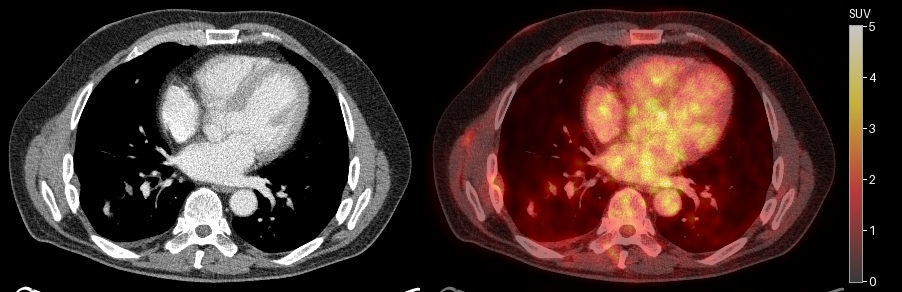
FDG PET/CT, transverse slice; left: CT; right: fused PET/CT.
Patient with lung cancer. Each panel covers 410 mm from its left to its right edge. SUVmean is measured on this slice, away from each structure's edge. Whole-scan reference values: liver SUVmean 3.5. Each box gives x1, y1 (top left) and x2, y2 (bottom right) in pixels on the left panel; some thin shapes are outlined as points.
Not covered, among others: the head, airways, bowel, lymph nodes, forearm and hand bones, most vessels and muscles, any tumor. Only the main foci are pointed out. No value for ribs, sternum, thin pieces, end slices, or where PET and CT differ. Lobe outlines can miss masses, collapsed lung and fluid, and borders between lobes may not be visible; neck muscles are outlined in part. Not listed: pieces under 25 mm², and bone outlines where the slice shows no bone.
Thoracic level.
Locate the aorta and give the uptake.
At x1=230 y1=190 x2=257 y2=216 and x1=204 y1=114 x2=223 y2=136; SUVmean 2.8, below the liver.
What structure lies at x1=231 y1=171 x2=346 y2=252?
Left lower lobe, SUVmean 1.1, well below the liver.
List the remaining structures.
Left atrium: x1=182 y1=133 x2=257 y2=181; SUVmean 2.8, below the liver
Right atrium: x1=161 y1=84 x2=203 y2=141; SUVmean 2.3, below the liver
Right middle lobe: x1=74 y1=43 x2=195 y2=183; SUVmean 0.6, well below the liver
Myocardium: outline 275,63 286,63 303,74 307,85 307,109 300,129 289,144 280,152 262,158 259,151 281,135 295,112 298,101 295,80 287,73 275,73 258,91 246,112 225,112 225,108 253,77; SUVmean 2.2, below the liver
Left ribs: x1=339 y1=96 x2=352 y2=141 and x1=348 y1=159 x2=358 y2=190 and x1=336 y1=200 x2=351 y2=224 and x1=220 y1=220 x2=230 y2=234 and outline 316,239 321,241 318,246 292,263 273,261 278,261 302,245
Left ventricle: x1=222 y1=73 x2=297 y2=152; SUVmean 2.6, below the liver
Left scapula: x1=348 y1=190 x2=369 y2=228
Right ribs: x1=128 y1=47 x2=141 y2=56 and outline 88,87 90,87 90,92 86,103 81,110 77,123 71,129 71,117 73,116 76,102 and x1=64 y1=156 x2=72 y2=183 and x1=65 y1=184 x2=78 y2=212 and x1=173 y1=218 x2=184 y2=234 and x1=93 y1=237 x2=138 y2=256
Right lower lobe: x1=81 y1=174 x2=194 y2=244; SUVmean 1.1, well below the liver
Vertebrae (parts of two levels): x1=168 y1=188 x2=235 y2=255 and x1=195 y1=250 x2=203 y2=267; SUVmean 2.2
Sternum: x1=205 y1=29 x2=238 y2=43
Right deep back muscles: x1=155 y1=248 x2=194 y2=267; SUVmean 1.5
Left upper lobe: x1=264 y1=51 x2=347 y2=176; SUVmean 0.7, well below the liver
Right ventricle: x1=191 y1=54 x2=274 y2=110; SUVmean 2.1, below the liver
Left deep back muscles: x1=204 y1=248 x2=249 y2=270; SUVmean 0.9
Right scapula: x1=42 y1=182 x2=60 y2=220